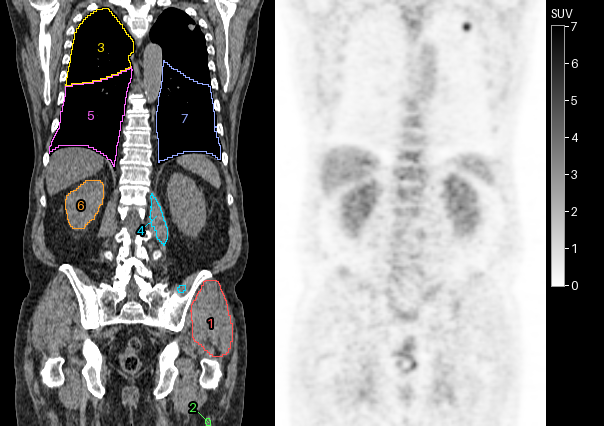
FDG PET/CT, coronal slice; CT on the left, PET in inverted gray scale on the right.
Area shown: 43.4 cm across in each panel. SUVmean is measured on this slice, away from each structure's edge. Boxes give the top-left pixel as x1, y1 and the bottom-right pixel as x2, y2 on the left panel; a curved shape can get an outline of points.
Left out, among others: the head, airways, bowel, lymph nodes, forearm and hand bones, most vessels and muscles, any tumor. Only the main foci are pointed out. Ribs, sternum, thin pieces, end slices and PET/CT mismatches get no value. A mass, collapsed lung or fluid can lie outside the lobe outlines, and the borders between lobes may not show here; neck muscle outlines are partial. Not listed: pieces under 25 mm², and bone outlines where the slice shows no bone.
The plane lies in the back part of the trunk.
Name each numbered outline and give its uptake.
1: left gluteus medius, SUVmean about 0.7
2: left gluteus maximus
3: right upper lobe, SUVmean about 0.4
4: left psoas and iliacus, SUVmean about 0.9
5: right lower lobe, SUVmean about 0.4
6: right kidney, SUVmean about 2.9
7: left lower lobe, SUVmean about 0.4
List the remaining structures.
Left kidney: x1=167 y1=173 x2=205 y2=237; SUVmean about 2.7
Liver: x1=46 y1=146 x2=103 y2=194; SUVmean about 2.2
Left upper lobe: x1=150 y1=8 x2=210 y2=85; SUVmean about 0.4
Spleen: x1=176 y1=152 x2=220 y2=187; SUVmean about 1.9
Aorta: x1=143 y1=43 x2=161 y2=102; SUVmean about 1.7
Right gluteus maximus: x1=52 y1=420 x2=55 y2=425
Right gluteus medius: x1=31 y1=272 x2=72 y2=356; SUVmean about 0.6
Right psoas: x1=100 y1=190 x2=116 y2=234; SUVmean about 0.8
Right iliacus: x1=78 y1=272 x2=87 y2=280
Left ilium: outline 201,270 209,270 211,275 202,281 202,284 197,287 190,298 181,329 174,331 163,326 165,310 170,297 173,293 178,297 183,297 188,293 198,272; SUVmean about 1.0
Left hip bone: x1=154 y1=342 x2=178 y2=399; SUVmean about 1.4
Right ilium: outline 60,265 71,266 79,282 92,287 98,326 90,327 89,329 85,329 82,326 78,298 67,276 59,269; SUVmean about 0.7
Right hip bone: x1=81 y1=338 x2=104 y2=397; SUVmean about 1.4
Sacrum: x1=95 y1=283 x2=169 y2=326; SUVmean about 1.2
Left femur: x1=200 y1=358 x2=220 y2=387; SUVmean about 0.4
Right femur: x1=42 y1=357 x2=63 y2=387; SUVmean about 0.4
Left humerus: x1=227 y1=0 x2=238 y2=3
Right humerus: x1=29 y1=0 x2=57 y2=10; SUVmean about 0.4
Left scapula: outline 214,0 226,0 231,4 235,4 227,26 228,80 225,91 223,87 227,76 225,67 225,30 and x1=203 y1=0 x2=207 y2=1; SUVmean about 1.0
Right scapula: outline 57,2 56,12 50,22 44,26 44,31 49,34 50,39 48,53 49,102 46,104 43,93 45,77 39,53 40,11 53,8; SUVmean about 1.0
Vertebrae (parts of 14 levels): x1=117 y1=0 x2=156 y2=16 and x1=129 y1=17 x2=147 y2=31 and x1=135 y1=32 x2=142 y2=37 and x1=133 y1=96 x2=141 y2=97 and x1=130 y1=99 x2=147 y2=112 and x1=126 y1=114 x2=149 y2=128 and x1=124 y1=131 x2=150 y2=147 and x1=122 y1=148 x2=149 y2=164 and x1=119 y1=165 x2=149 y2=185 and x1=119 y1=186 x2=148 y2=204 and x1=118 y1=206 x2=127 y2=219 and x1=139 y1=208 x2=144 y2=217 and x1=115 y1=227 x2=129 y2=256 and x1=135 y1=227 x2=149 y2=256 and x1=142 y1=246 x2=148 y2=260 and x1=116 y1=248 x2=146 y2=277 and x1=105 y1=251 x2=112 y2=260 and x1=153 y1=251 x2=159 y2=258 and outline 118,265 120,277 125,278 126,276 129,276 126,282 124,283 124,288 122,286 119,286 119,278 114,277 116,275 116,268 and x1=147 y1=270 x2=150 y2=279 and x1=135 y1=276 x2=145 y2=288; SUVmean about 2.3
Right ribs: x1=109 y1=0 x2=116 y2=5 and x1=87 y1=4 x2=96 y2=10 and x1=124 y1=15 x2=127 y2=22 and x1=74 y1=15 x2=80 y2=22 and x1=66 y1=26 x2=73 y2=35 and x1=64 y1=41 x2=71 y2=48 and x1=62 y1=54 x2=68 y2=63 and x1=60 y1=71 x2=65 y2=82 and x1=58 y1=92 x2=62 y2=104 and x1=51 y1=120 x2=57 y2=132 and x1=43 y1=152 x2=47 y2=164 and x1=40 y1=195 x2=44 y2=205
Left ribs: x1=158 y1=0 x2=169 y2=5 and x1=186 y1=8 x2=195 y2=14 and x1=148 y1=15 x2=151 y2=20 and x1=200 y1=21 x2=206 y2=27 and x1=205 y1=34 x2=211 y2=40 and x1=207 y1=47 x2=214 y2=53 and x1=208 y1=62 x2=214 y2=70 and x1=211 y1=79 x2=216 y2=89 and x1=214 y1=99 x2=218 y2=110 and x1=217 y1=124 x2=222 y2=136 and x1=222 y1=152 x2=227 y2=164 and x1=228 y1=195 x2=232 y2=204
A focus of increased uptake lies in the left lung field, in or next to the left upper lobe, at x1=188 y1=23 x2=194 y2=29; peak SUV 5.7 in this picture.